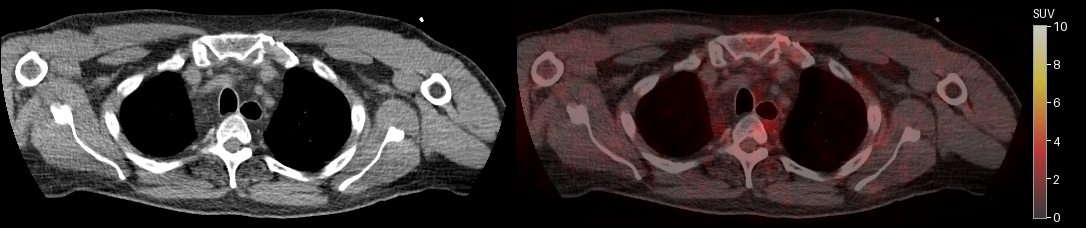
FDG PET/CT, axial view; left: CT; right: fused PET/CT.
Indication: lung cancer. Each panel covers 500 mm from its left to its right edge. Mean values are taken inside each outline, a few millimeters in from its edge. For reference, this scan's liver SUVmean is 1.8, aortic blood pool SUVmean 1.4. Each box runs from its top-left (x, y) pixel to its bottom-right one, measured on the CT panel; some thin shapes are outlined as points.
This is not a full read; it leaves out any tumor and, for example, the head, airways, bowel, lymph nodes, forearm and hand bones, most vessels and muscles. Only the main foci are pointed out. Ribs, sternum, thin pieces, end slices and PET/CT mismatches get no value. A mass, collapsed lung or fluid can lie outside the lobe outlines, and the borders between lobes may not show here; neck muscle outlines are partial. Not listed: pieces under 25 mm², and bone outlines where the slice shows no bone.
Chest.
| Structure | Location | Uptake |
|---|---|---|
| lower lobe of the left lung | (280, 161) to (308, 166) | - |
| upper lobe of the left lung | (264, 68) to (350, 163) | mean SUV 0.3, well below the liver |
| upper lobe of the right lung | (121, 73) to (194, 156) | mean SUV 0.4, well below the liver |
| left paraspinal muscles | (238, 162) to (270, 190) | mean SUV 0.8 |
| right paraspinal muscles | (191, 156) to (227, 187) | mean SUV 0.5 |
| left clavicle | (256, 52) to (263, 62) | - |
| right clavicle | (192, 45) to (209, 65) | - |
| left humerus | (421, 73) to (450, 104) | mean SUV 0.8 |
| right humerus | (15, 52) to (47, 85) | mean SUV 1.0 |
| left scapula | outline (391, 127) (401, 130) (402, 138) (397, 142) (387, 143) (378, 158) (358, 178) (341, 189) (340, 185) (345, 180) (357, 175) (372, 162) | - |
| right scapula | outline (53, 104) (69, 108) (78, 138) (95, 153) (114, 163) (121, 171) (122, 178) (114, 166) (82, 147) (69, 125) (57, 122) (51, 108) | mean SUV 0.7 |
| sternum | (201, 34) to (264, 58) | - |
| vertebra | outline (235, 114) (247, 125) (250, 140) (243, 143) (231, 135) (220, 146) (231, 154) (250, 150) (251, 155) (234, 168) (234, 186) (231, 186) (226, 162) (217, 153) (201, 150) (218, 143) (218, 128) (224, 119) | mean SUV 1.1 |
| right ribs | (158, 56) to (183, 70) and (118, 76) to (140, 95) and (106, 114) to (117, 136) and outline (129, 154) (134, 154) (157, 164) (173, 164) (174, 162) (177, 162) (177, 164) (170, 169) (157, 172) (141, 166) (132, 160) | - |
| left ribs | (292, 56) to (297, 66) and (314, 60) to (336, 81) and (352, 107) to (364, 132) and outline (352, 148) (353, 153) (344, 166) (341, 166) (330, 175) (320, 176) (324, 168) and outline (265, 156) (297, 171) (307, 177) (308, 180) (300, 180) (270, 168) | - |
A focus of increased uptake lies in the chest, left of the midline, next to the spine, at (246, 122) to (260, 130); SUV up to 3.5 here. Uptake next to a vertebra can come from degenerative change or muscle, though infection, inflammation or a tumor can look alike.